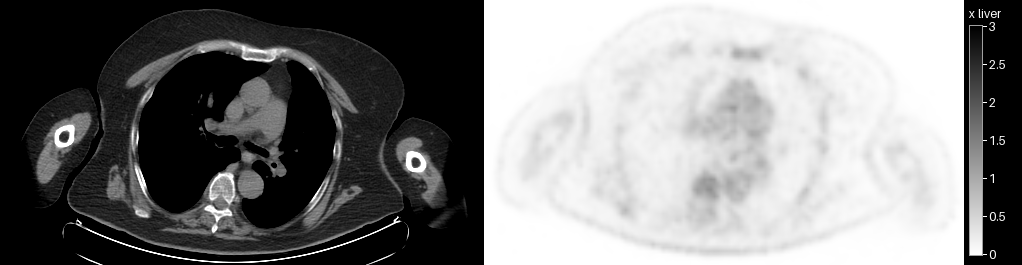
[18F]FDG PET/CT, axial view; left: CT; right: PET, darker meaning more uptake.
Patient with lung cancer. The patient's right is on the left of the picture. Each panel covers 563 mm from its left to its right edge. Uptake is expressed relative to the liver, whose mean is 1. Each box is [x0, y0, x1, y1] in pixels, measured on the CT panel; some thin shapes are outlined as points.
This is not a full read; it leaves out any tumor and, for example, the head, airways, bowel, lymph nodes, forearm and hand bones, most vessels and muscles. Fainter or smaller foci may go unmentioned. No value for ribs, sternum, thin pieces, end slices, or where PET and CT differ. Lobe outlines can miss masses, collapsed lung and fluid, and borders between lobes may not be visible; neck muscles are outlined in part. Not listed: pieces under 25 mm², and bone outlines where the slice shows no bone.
The slice passes through the chest.
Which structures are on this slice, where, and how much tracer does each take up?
Outlined structures:
Left lower lobe: [243, 161, 328, 227]; mean uptake 0.2 times the liver's
Right lower lobe: [140, 147, 239, 211]; mean uptake 0.2 times the liver's
Left upper lobe: [279, 61, 334, 166]; mean uptake 0.2 times the liver's
Right upper lobe: [139, 52, 266, 163]; mean uptake 0.2 times the liver's
Aorta: [240, 78, 269, 106] and [238, 170, 264, 198]; mean uptake 0.8 times the liver's
Pulmonary artery: [233, 101, 284, 141] and [278, 167, 285, 175]; mean uptake 0.8 times the liver's
Left deep back muscles: [220, 218, 243, 234]; mean uptake 0.4 times the liver's
Right deep back muscles: [189, 213, 213, 227]; mean uptake 0.5 times the liver's
Left humerus: [406, 151, 425, 171]; mean uptake 0.2 times the liver's
Right humerus: [55, 125, 74, 146]; mean uptake 0.2 times the liver's
Right scapula: [137, 210, 147, 215]
Sternum: [242, 47, 275, 61]
Vertebrae (parts of two levels): [209, 173, 234, 203] and [205, 206, 231, 220] and [212, 225, 216, 231]; mean uptake 1.1 times the liver's
Right ribs: [142, 89, 152, 103] and [131, 128, 137, 149] and [135, 167, 147, 197]
Left ribs: [334, 143, 339, 159] and [307, 180, 327, 211]